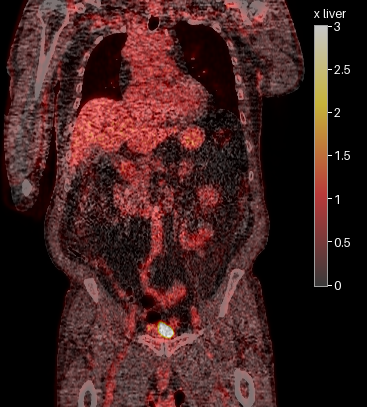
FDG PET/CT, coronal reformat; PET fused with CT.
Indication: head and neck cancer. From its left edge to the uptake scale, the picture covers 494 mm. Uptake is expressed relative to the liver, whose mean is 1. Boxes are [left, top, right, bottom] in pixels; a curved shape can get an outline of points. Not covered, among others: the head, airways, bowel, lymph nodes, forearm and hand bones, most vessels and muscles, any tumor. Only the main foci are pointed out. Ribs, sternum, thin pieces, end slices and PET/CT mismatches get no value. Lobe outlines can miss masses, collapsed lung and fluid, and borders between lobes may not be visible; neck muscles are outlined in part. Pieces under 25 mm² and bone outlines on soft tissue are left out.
The plane lies in the middle of the trunk.
[{"structure": "urinary bladder", "location": "[145, 325, 173, 337]", "uptake": "peak above 3 times the liver's mean, the top of the scale"}, {"structure": "gallbladder", "location": "[87, 151, 112, 164]", "uptake": "mean uptake 0.2 times the liver's"}, {"structure": "left kidney", "location": "[199, 192, 209, 201]"}, {"structure": "liver", "location": "[68, 101, 174, 181]", "uptake": "mean uptake on this slice 1.0 times the whole liver's mean"}, {"structure": "left lower lobe", "location": "[217, 104, 237, 118]"}, {"structure": "right lower lobe", "location": "[77, 102, 84, 113]"}, {"structure": "right middle lobe", "location": "[81, 76, 120, 101]", "uptake": "mean uptake 0.3 times the liver's"}, {"structure": "left upper lobe", "location": "[177, 23, 235, 106]", "uptake": "mean uptake 0.2 times the liver's"}, {"structure": "right upper lobe", "location": "[83, 35, 125, 80]", "uptake": "mean uptake 0.2 times the liver's"}, {"structure": "pancreas", "location": "[127, 171, 148, 207] and [176, 161, 193, 178]", "uptake": "mean uptake 0.6 times the liver's"}, {"structure": "stomach", "location": "[177, 126, 203, 150]", "uptake": "mean uptake 1.1 times the liver's"}, {"structure": "myocardium", "location": "outline 178,78 194,78 202,83 206,89 206,109 200,116 189,122 176,122 170,119 162,106 178,116 187,116 199,109 202,100 199,89 192,82 172,85", "uptake": "mean uptake 0.5 times the liver's"}, {"structure": "right atrium", "location": "[123, 85, 161, 123]", "uptake": "mean uptake 0.9 times the liver's"}, {"structure": "left ventricle", "location": "[160, 83, 201, 115]", "uptake": "mean uptake 0.8 times the liver's"}, {"structure": "aorta", "location": "[130, 41, 167, 99] and [149, 212, 160, 251]", "uptake": "mean uptake 0.9 times the liver's"}, {"structure": "left external iliac artery", "location": "[190, 305, 195, 311]"}, {"structure": "right common iliac artery", "location": "[147, 252, 153, 261]"}, {"structure": "right external iliac or femoral artery", "location": "[129, 312, 133, 317]"}, {"structure": "left external iliac or femoral vein", "location": "[191, 312, 198, 324]"}, {"structure": "right external iliac or femoral vein", "location": "[129, 318, 135, 330]"}, {"structure": "portal and splenic vein", "location": "[141, 165, 148, 175] and [169, 165, 175, 169] and [126, 143, 131, 147]"}, {"structure": "pulmonary artery", "location": "[150, 59, 169, 74]", "uptake": "mean uptake 0.8 times the liver's"}, {"structure": "left gluteus medius", "location": "[238, 288, 255, 321]", "uptake": "mean uptake 0.3 times the liver's"}, {"structure": "left gluteus minimus", "location": "[231, 285, 243, 325]", "uptake": "mean uptake 0.3 times the liver's"}, {"structure": "right gluteus minimus", "location": "[88, 305, 90, 312]"}, {"structure": "left iliopsoas", "location": "[198, 274, 228, 333] and [219, 332, 235, 372]", "uptake": "mean uptake 0.3 times the liver's"}, {"structure": "right iliopsoas", "location": "[98, 287, 128, 333] and [94, 340, 112, 371]", "uptake": "mean uptake 0.3 times the liver's"}, {"structure": "left pubic bone", "location": "outline 202,328 203,333 198,334 192,342 187,342 177,347 171,355 166,355 164,341 178,337 184,332 196,334", "uptake": "mean uptake 0.6 times the liver's"}, {"structure": "left ilium", "location": "outline 235,268 239,268 243,273 234,285 225,314 223,317 219,317 219,309 227,292 229,278", "uptake": "mean uptake 0.3 times the liver's"}, {"structure": "right pubic bone", "location": "[138, 334, 162, 355]", "uptake": "mean uptake 0.7 times the liver's"}, {"structure": "right ilium", "location": "[83, 278, 97, 301]", "uptake": "mean uptake 0.4 times the liver's"}, {"structure": "right clavicle", "location": "[83, 0, 99, 6]"}, {"structure": "left femur", "location": "[234, 367, 254, 406]", "uptake": "mean uptake 0.3 times the liver's"}, {"structure": "right femur", "location": "[78, 379, 96, 406]", "uptake": "mean uptake 0.2 times the liver's"}, {"structure": "left humerus", "location": "[247, 0, 266, 19]", "uptake": "mean uptake 0.3 times the liver's"}, {"structure": "right humerus", "location": "outline 44,0 61,0 66,7 68,19 56,38 37,100 32,109 41,46 42,26 38,15 38,7 and [22, 179, 30, 195]", "uptake": "mean uptake 0.2 times the liver's"}, {"structure": "left scapula", "location": "[224, 0, 253, 24]", "uptake": "mean uptake 0.5 times the liver's"}, {"structure": "right scapula", "location": "[75, 1, 84, 12]", "uptake": "mean uptake 0.5 times the liver's"}, {"structure": "right ribs", "location": "[114, 26, 125, 31] and [95, 37, 101, 43] and [83, 53, 88, 59] and [79, 67, 83, 75] and [76, 83, 81, 91] and [74, 98, 79, 107] and [69, 123, 73, 131] and [66, 151, 69, 159] and [64, 179, 69, 189]"}, {"structure": "left ribs", "location": "[188, 19, 198, 24] and [213, 25, 220, 31] and [226, 42, 231, 47] and [231, 57, 236, 65] and [235, 76, 239, 82] and [238, 91, 242, 99] and [240, 113, 245, 122] and [246, 141, 250, 150] and [249, 171, 252, 179]"}]
Increased uptake in or close to the urinary bladder lies at [158, 322, 172, 337]; peak above 3 times the liver's mean, the top of the scale.